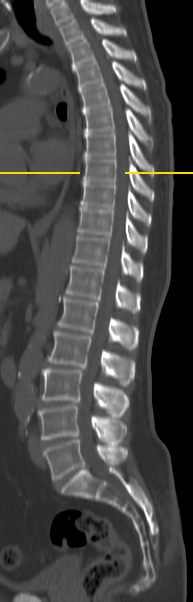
The yellow line on this side view shows where the following axial slice lies.
The slice is at T8.
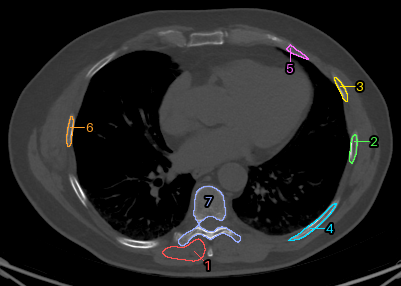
Transverse CT slice, bone window.
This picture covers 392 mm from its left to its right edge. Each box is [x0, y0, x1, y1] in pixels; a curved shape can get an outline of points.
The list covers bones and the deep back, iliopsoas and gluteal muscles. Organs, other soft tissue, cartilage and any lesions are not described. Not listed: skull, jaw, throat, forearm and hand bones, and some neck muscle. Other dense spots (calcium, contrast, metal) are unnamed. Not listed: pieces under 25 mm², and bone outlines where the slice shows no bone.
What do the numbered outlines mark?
1: right deep back muscles
2: left 7th rib
3: left 6th rib
4: left 8th rib
5: left 5th rib
6: right 6th rib
7: T8 vertebra
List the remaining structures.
Part of T7: [207, 248, 212, 256]
Right 5th rib: [85, 54, 113, 78]
Right 7th rib: [71, 177, 86, 207]
Right 8th rib: [119, 238, 162, 248] and [174, 233, 180, 240]
Sternum: [188, 31, 223, 45]
Left deep back muscles: [215, 238, 264, 259]